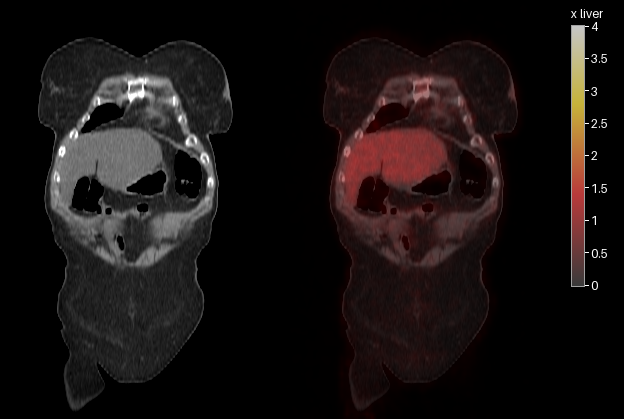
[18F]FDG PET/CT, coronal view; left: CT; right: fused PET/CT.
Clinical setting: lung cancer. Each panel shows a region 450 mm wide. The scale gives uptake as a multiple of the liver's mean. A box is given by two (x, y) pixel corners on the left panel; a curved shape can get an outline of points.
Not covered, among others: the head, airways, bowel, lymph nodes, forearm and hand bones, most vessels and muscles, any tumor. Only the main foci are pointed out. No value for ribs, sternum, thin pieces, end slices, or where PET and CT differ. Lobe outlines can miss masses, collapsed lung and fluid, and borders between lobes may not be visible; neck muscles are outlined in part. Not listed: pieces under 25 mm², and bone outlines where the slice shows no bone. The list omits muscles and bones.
The plane lies in the front part of the trunk.
Outlined structures:
Liver: (60, 128)-(161, 205); mean uptake on this slice 0.9 times the whole liver's mean
Right middle lobe: (90, 103)-(121, 127) and (83, 122)-(89, 130)
Stomach: (120, 166)-(168, 196); mean uptake 0.2 times the liver's